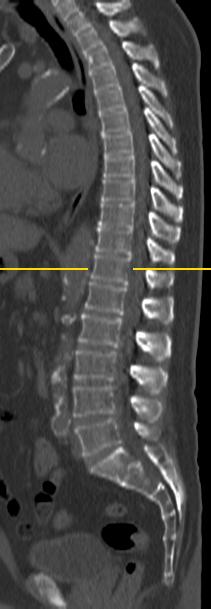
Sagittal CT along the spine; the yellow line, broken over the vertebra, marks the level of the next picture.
The line crosses the T12 vertebral body.
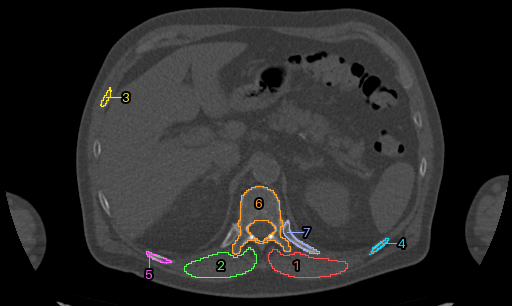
Transverse CT slice, bone window.
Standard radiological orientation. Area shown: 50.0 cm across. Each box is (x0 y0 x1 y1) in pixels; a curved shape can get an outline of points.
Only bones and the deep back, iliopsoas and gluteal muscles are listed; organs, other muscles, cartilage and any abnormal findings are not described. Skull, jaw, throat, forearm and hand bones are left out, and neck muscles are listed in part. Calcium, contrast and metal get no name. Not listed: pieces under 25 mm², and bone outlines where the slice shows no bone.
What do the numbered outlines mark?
1: left deep back muscles
2: right deep back muscles
3: right 8th rib
4: left 11th rib
5: right 11th rib
6: T12 vertebra
7: left 12th rib
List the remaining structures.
Left 9th rib: (414 112 420 125)
Left 10th rib: (420 157 425 174)
Right 9th rib: (94 140 99 156)
Right 10th rib: (98 190 110 214)
Right 12th rib: (221 225 237 246)